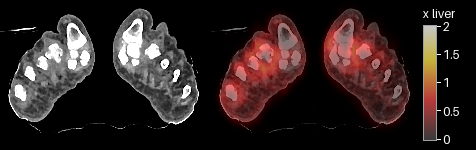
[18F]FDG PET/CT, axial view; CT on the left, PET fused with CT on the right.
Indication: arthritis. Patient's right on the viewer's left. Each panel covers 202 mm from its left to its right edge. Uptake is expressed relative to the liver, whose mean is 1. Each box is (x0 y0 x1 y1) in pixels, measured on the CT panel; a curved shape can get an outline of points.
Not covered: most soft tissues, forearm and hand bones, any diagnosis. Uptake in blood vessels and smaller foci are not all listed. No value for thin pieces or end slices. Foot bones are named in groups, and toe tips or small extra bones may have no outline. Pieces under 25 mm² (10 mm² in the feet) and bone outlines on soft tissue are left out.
Ankle or foot level.
| Structure | Location | Uptake |
|---|---|---|
| left metatarsal bones | (120 41 160 64) and (183 84 191 98) and (161 58 168 67) and (174 68 179 80) | - |
| right metatarsal bones | (68 45 88 67) and (37 42 62 69) and (15 84 25 100) and (25 67 34 80) | - |
| left toe bones | (123 16 143 40) | mean uptake 0.2 times the liver's |
| right toe bones | (66 21 85 44) | mean uptake 0.1 times the liver's |
Focal uptake in the right ankle or foot, next to the right metatarsal bones, at (48 64 57 72): peak uptake 1.0 times the liver's mean. A focus of increased uptake lies in the left ankle or foot, next to the left metatarsal bones, at (117 38 119 47); peak uptake 0.9 times the liver's mean. There is a focus of increased uptake at the edge of the left metatarsal bones (peak uptake 0.9 times the liver's mean), at (140 45 147 57). A blood vessel, other physiologic uptake, inflammation or a lesion can look like this.